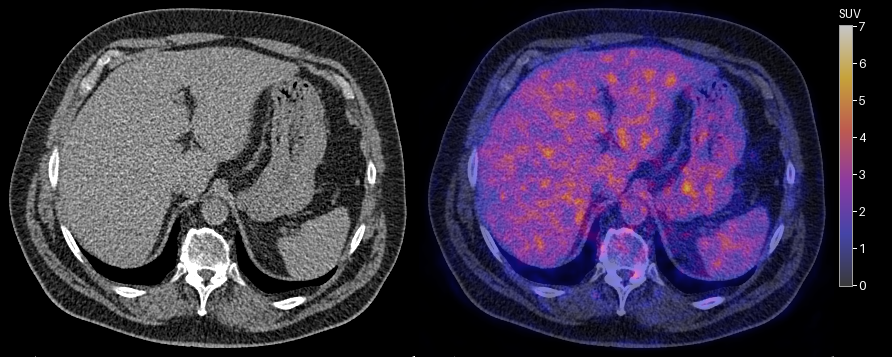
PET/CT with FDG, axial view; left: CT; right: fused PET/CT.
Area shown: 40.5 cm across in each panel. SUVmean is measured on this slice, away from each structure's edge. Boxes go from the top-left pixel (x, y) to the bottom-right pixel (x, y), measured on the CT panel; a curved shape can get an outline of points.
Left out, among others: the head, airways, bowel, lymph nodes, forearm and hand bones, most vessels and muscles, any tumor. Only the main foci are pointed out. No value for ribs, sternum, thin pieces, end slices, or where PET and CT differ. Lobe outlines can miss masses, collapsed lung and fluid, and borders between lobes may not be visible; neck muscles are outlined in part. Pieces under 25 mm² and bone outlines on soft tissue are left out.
Level of the lung bases and upper abdomen.
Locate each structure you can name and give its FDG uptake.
[{"structure": "liver", "location": "(60, 47) to (299, 266)", "uptake": "SUVmean about 2.8"}, {"structure": "left lower lobe", "location": "outline (237, 233) (246, 257) (270, 278) (313, 281) (334, 268) (334, 272) (319, 284) (266, 292) (241, 269)"}, {"structure": "right lower lobe", "location": "outline (177, 221) (179, 230) (174, 264) (157, 283) (112, 280) (98, 272) (83, 252) (112, 267) (127, 270) (143, 267) (160, 257)", "uptake": "SUVmean about 0.8"}, {"structure": "spleen", "location": "(277, 207) to (349, 278)", "uptake": "SUVmean about 2.4"}, {"structure": "stomach", "location": "(237, 77) to (326, 221)", "uptake": "SUVmean about 2.5; within 1 cm of its outline or inside it: peak SUV 5.5 in this picture"}, {"structure": "aorta", "location": "(201, 199) to (228, 224)", "uptake": "SUVmean about 2.4"}, {"structure": "inferior vena cava", "location": "(172, 179) to (189, 192)"}, {"structure": "portal and splenic vein", "location": "(175, 144) to (183, 150)"}, {"structure": "left deep back muscles", "location": "(209, 290) to (268, 326)", "uptake": "SUVmean about 0.8"}, {"structure": "right deep back muscles", "location": "(135, 287) to (196, 318)", "uptake": "SUVmean about 0.8"}, {"structure": "vertebrae (parts of two levels)", "location": "(181, 228) to (229, 281) and outline (186, 279) (187, 281) (200, 282) (204, 287) (222, 282) (220, 286) (213, 287) (209, 291) (203, 305) (205, 314) (201, 315) (198, 312) (201, 309) (200, 293) (196, 287) (187, 283)", "uptake": "SUVmean about 2.1"}, {"structure": "right ribs", "location": "(49, 150) to (57, 187) and (63, 227) to (82, 261) and (174, 263) to (185, 278) and (116, 288) to (145, 297)"}, {"structure": "left ribs", "location": "(367, 162) to (374, 184) and (349, 225) to (363, 253) and (229, 264) to (243, 283) and (272, 298) to (303, 309)"}]